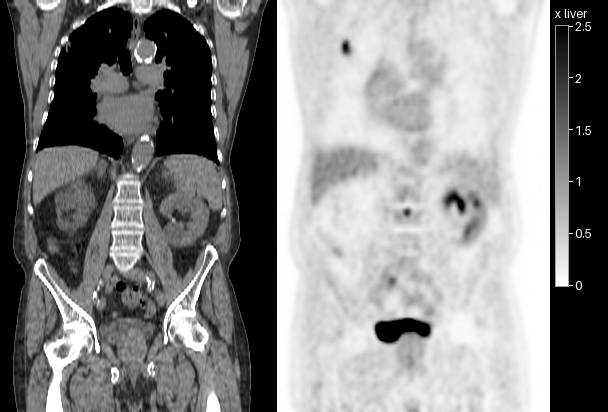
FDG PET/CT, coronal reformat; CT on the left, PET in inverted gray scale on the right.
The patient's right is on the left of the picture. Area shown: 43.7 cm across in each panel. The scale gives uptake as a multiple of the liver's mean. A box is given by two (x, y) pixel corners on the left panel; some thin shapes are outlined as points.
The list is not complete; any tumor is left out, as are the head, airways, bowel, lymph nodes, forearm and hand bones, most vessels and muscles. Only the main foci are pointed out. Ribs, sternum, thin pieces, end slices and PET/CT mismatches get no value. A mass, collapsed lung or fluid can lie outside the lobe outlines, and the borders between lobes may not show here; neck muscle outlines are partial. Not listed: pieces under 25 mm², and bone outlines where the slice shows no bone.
The plane lies in the middle of the trunk.
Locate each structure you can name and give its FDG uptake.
[{"structure": "left adrenal gland", "location": "(162, 172)-(165, 177)"}, {"structure": "right adrenal gland", "location": "(97, 159)-(105, 177)"}, {"structure": "urinary bladder", "location": "(100, 318)-(153, 342)", "uptake": "peak above 2.5 times the liver's mean, the top of the scale"}, {"structure": "left kidney", "location": "(160, 194)-(208, 246)", "uptake": "mean uptake 1.2 times the liver's"}, {"structure": "right kidney", "location": "(56, 194)-(92, 227) and (75, 218)-(82, 224)"}, {"structure": "liver", "location": "(33, 147)-(98, 205)", "uptake": "mean uptake on this slice 1.0 times the whole liver's mean"}, {"structure": "left lower lobe", "location": "(157, 91)-(219, 164)", "uptake": "mean uptake 0.2 times the liver's"}, {"structure": "right lower lobe", "location": "(37, 97)-(122, 158)", "uptake": "mean uptake 0.2 times the liver's"}, {"structure": "right middle lobe", "location": "(46, 78)-(95, 124)", "uptake": "mean uptake 0.3 times the liver's"}, {"structure": "left upper lobe", "location": "(143, 9)-(211, 108)", "uptake": "mean uptake 0.3 times the liver's"}, {"structure": "right upper lobe", "location": "(56, 6)-(131, 80)", "uptake": "mean uptake 0.3 times the liver's"}, {"structure": "spleen", "location": "(164, 156)-(221, 208)", "uptake": "mean uptake 0.7 times the liver's"}, {"structure": "left atrium", "location": "(102, 97)-(151, 133)", "uptake": "mean uptake 0.8 times the liver's"}, {"structure": "aorta", "location": "(132, 137)-(153, 168) and (137, 41)-(154, 58)", "uptake": "mean uptake 0.8 times the liver's"}, {"structure": "left iliac artery", "location": "(146, 272)-(154, 280)"}, {"structure": "right iliac artery", "location": "(92, 293)-(98, 302) and (97, 281)-(102, 286)"}, {"structure": "left iliac vein", "location": "(125, 268)-(145, 280)", "uptake": "mean uptake 0.8 times the liver's"}, {"structure": "left external iliac vein", "location": "(156, 293)-(164, 305)"}, {"structure": "right iliac vein", "location": "(102, 265)-(113, 280) and (97, 297)-(104, 311)", "uptake": "mean uptake 0.8 times the liver's"}, {"structure": "pulmonary artery", "location": "(96, 72)-(126, 93) and (137, 69)-(158, 83)", "uptake": "mean uptake 0.8 times the liver's"}, {"structure": "left gluteus medius", "location": "(212, 262)-(228, 320)", "uptake": "mean uptake 0.4 times the liver's"}, {"structure": "right gluteus medius", "location": "(26, 278)-(44, 345)", "uptake": "mean uptake 0.5 times the liver's"}, {"structure": "left gluteus minimus", "location": "(200, 275)-(213, 324)", "uptake": "mean uptake 0.3 times the liver's"}, {"structure": "right gluteus minimus", "location": "(41, 284)-(58, 336)", "uptake": "mean uptake 0.4 times the liver's"}, {"structure": "left iliopsoas", "location": "outline (146, 197) (148, 197) (148, 202) (159, 225) (159, 230) (166, 240) (176, 277) (183, 278) (188, 268) (191, 268) (195, 259) (198, 258) (199, 253) (202, 253) (200, 271) (169, 305) (166, 302) (162, 284) (149, 261) (146, 225) (143, 221) and (196, 356)-(203, 367)", "uptake": "mean uptake 0.4 times the liver's"}, {"structure": "right iliopsoas", "location": "outline (108, 194) (110, 194) (110, 224) (107, 252) (97, 286) (91, 293) (89, 311) (82, 311) (53, 280) (52, 272) (67, 287) (72, 287) (73, 290) (75, 287) (81, 286) (89, 243) and (62, 368)-(67, 377)", "uptake": "mean uptake 0.5 times the liver's"}, {"structure": "left ilium and acetabulum", "location": "outline (206, 247) (213, 247) (216, 258) (208, 268) (200, 284) (198, 296) (194, 303) (195, 314) (193, 317) (188, 317) (187, 314) (179, 317) (176, 324) (170, 328) (167, 342) (164, 342) (166, 312) (172, 303) (181, 296) (181, 293) (190, 286) (200, 271)", "uptake": "mean uptake 0.3 times the liver's"}, {"structure": "left inferior pubic (ischiopubic) ramus", "location": "(147, 362)-(154, 377)"}, {"structure": "right ilium and acetabulum", "location": "outline (38, 259) (44, 259) (48, 274) (56, 286) (62, 290) (64, 296) (71, 300) (75, 306) (78, 306) (79, 309) (82, 309) (86, 315) (89, 315) (93, 321) (99, 352) (96, 352) (94, 343) (84, 333) (80, 333) (79, 330) (76, 330) (75, 333) (74, 330) (64, 330) (64, 321) (53, 293) (42, 278) (35, 274) (34, 265)", "uptake": "mean uptake 0.4 times the liver's"}, {"structure": "right inferior pubic (ischiopubic) ramus", "location": "(111, 368)-(118, 383)"}, {"structure": "left clavicle", "location": "(188, 0)-(195, 5)"}, {"structure": "right clavicle", "location": "(85, 0)-(88, 2)"}, {"structure": "left femur", "location": "(168, 315)-(208, 352) and (206, 390)-(219, 411)", "uptake": "mean uptake 0.1 times the liver's"}, {"structure": "right femur", "location": "(44, 328)-(92, 411)", "uptake": "mean uptake 0.2 times the liver's"}, {"structure": "left humerus", "location": "(217, 0)-(246, 18)", "uptake": "mean uptake 0.2 times the liver's"}, {"structure": "right humerus", "location": "(37, 0)-(60, 8)", "uptake": "mean uptake 0.3 times the liver's"}, {"structure": "vertebrae (parts of five levels)", "location": "(132, 0)-(151, 11) and (114, 184)-(141, 202) and (112, 206)-(142, 227) and (111, 231)-(142, 249) and (111, 253)-(138, 271)", "uptake": "mean uptake 0.7 times the liver's"}, {"structure": "right ribs", "location": "outline (108, 0) (130, 0) (130, 2) (113, 2) (112, 5) (108, 6) (108, 8) (102, 8) (101, 11) (97, 11) (99, 6) (102, 6) (103, 3) (107, 3) and (73, 19)-(83, 27) and (61, 37)-(66, 43) and (55, 47)-(59, 55) and (51, 62)-(56, 71) and (50, 78)-(54, 86) and (48, 94)-(52, 102) and (42, 112)-(47, 124) and (33, 137)-(37, 149) and (29, 172)-(31, 180) and (28, 206)-(32, 211)"}, {"structure": "left ribs", "location": "(153, 0)-(179, 11) and (194, 25)-(203, 33) and (206, 41)-(211, 46) and (212, 56)-(216, 68) and (212, 75)-(216, 83) and (211, 91)-(215, 99) and (212, 106)-(215, 118) and (214, 128)-(218, 139) and (217, 150)-(221, 161) and (222, 181)-(224, 186) and (222, 209)-(225, 214)"}]
Increased uptake in or close to the left kidney lies at (170, 194)-(186, 211); peak above 2.5 times the liver's mean, the top of the scale.
Focal uptake in the right lung field, in or next to the right upper lobe, at (65, 41)-(72, 52): peak uptake 2.4 times the liver's mean.